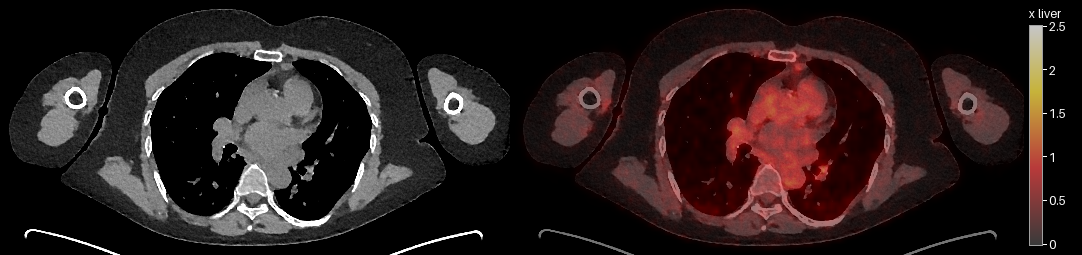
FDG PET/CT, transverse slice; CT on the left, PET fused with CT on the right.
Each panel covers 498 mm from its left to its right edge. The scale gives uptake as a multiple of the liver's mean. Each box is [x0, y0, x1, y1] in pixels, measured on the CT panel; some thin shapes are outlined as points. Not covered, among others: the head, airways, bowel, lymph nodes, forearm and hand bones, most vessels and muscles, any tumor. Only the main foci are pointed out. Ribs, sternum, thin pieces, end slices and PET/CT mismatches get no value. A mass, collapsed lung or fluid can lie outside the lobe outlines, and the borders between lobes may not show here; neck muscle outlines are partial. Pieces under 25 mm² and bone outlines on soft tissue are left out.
Chest.
Left lower lobe [276, 171, 344, 220]: mean uptake 0.4 times the liver's. Right lower lobe, [157, 148, 244, 216], mean uptake 0.3 times the liver's. The left upper lobe is at [294, 60, 372, 190], mean uptake 0.2 times the liver's. Right upper lobe [150, 52, 270, 163]: mean uptake 0.2 times the liver's. Left atrium, [246, 123, 294, 155], mean uptake 0.7 times the liver's. The right atrium is at [238, 83, 257, 111]. The aorta is at [253, 92, 284, 119] and [268, 166, 292, 188], mean uptake 0.9 times the liver's. Junction of the right ventricular outflow tract and the main pulmonary artery [282, 78, 312, 111]: mean uptake 0.8 times the liver's. Pulmonary artery at [218, 135, 229, 143]. Left deep back muscles [256, 213, 286, 229]: mean uptake 0.3 times the liver's. Right deep back muscles, [221, 213, 246, 229], mean uptake 0.3 times the liver's. Left humerus [445, 92, 464, 114]: mean uptake 0.1 times the liver's. Right humerus, [64, 86, 86, 108], mean uptake 0.1 times the liver's. Sternum: [254, 49, 282, 61]. Vertebra at [236, 164, 269, 196] and [237, 206, 267, 219]. The right ribs are at [190, 52, 211, 65] and [152, 87, 164, 98] and [144, 110, 151, 125] and [145, 136, 151, 155] and [153, 172, 166, 200] and [208, 191, 239, 220]. The left ribs are at [327, 63, 340, 74] and [359, 92, 369, 105] and [370, 113, 377, 126] and [370, 135, 375, 151] and [352, 163, 363, 191] and outline 270,193 274,202 293,218 301,221 315,221 329,215 329,217 318,225 295,225 287,221 267,201.